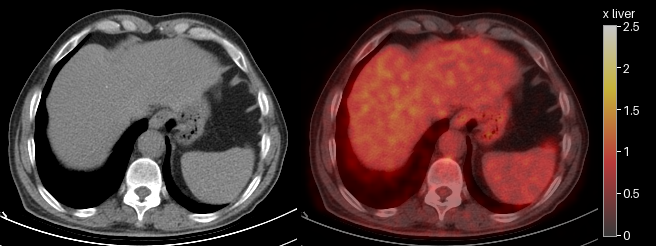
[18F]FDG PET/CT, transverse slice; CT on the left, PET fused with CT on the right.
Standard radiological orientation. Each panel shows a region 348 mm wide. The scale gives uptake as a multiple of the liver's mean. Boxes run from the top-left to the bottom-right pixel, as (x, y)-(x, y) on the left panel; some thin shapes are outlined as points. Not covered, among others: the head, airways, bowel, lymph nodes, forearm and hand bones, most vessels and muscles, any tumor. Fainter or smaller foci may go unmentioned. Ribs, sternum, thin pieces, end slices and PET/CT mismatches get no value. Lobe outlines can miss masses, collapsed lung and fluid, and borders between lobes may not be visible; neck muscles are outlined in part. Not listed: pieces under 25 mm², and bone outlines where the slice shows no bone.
Lower chest and upper abdomen.
Liver, (46, 38)-(220, 168), mean uptake on this slice 1.0 times the whole liver's mean. Left lower lobe: outline (165, 138) (170, 146) (168, 172) (177, 189) (199, 204) (222, 207) (212, 212) (194, 212) (173, 198) (167, 189) (163, 173) (167, 154) and (168, 120)-(172, 126). The right lower lobe is at outline (68, 54) (70, 57) (58, 69) (44, 97) (47, 114) (45, 137) (59, 165) (85, 173) (102, 168) (128, 129) (141, 119) (147, 120) (147, 127) (135, 137) (124, 175) (116, 189) (100, 203) (85, 208) (71, 207) (55, 198) (41, 180) (36, 162) (37, 109) (55, 65), mean uptake 0.4 times the liver's. Right middle lobe at (69, 38)-(85, 54). The spleen is at (181, 147)-(253, 203), mean uptake 0.8 times the liver's. Stomach, (173, 97)-(209, 144), mean uptake 0.9 times the liver's. Aorta (137, 129)-(164, 157): mean uptake 0.7 times the liver's. The inferior vena cava is at (128, 106)-(145, 118). Left deep back muscles, (145, 209)-(187, 228), mean uptake 0.4 times the liver's. The right deep back muscles are at (95, 206)-(135, 223), mean uptake 0.3 times the liver's. The vertebrae (parts of two levels) are at (125, 159)-(160, 200) and outline (124, 198) (139, 203) (158, 201) (158, 204) (146, 209) (139, 218) (136, 210) (124, 202). The right ribs are at (53, 48)-(68, 62) and (30, 94)-(40, 119) and (28, 140)-(34, 163) and (40, 190)-(62, 211) and (77, 209)-(96, 216). Left ribs at (259, 93)-(267, 115) and (261, 136)-(268, 157) and (235, 178)-(259, 206) and (189, 214)-(214, 221).